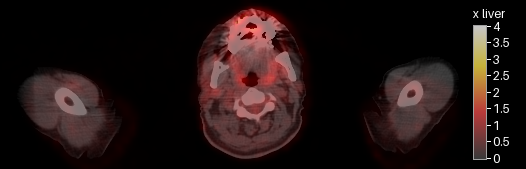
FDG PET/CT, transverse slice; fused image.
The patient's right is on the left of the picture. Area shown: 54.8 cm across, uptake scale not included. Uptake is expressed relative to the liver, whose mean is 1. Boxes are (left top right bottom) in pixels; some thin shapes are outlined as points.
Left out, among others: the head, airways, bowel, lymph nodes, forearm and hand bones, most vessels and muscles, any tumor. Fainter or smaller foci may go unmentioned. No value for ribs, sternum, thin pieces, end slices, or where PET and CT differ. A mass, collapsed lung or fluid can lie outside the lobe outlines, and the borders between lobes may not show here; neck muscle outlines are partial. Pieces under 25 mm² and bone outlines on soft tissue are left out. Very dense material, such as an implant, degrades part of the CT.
Level of the upper cervical spine.
| Structure | Location | Uptake |
|---|---|---|
| left humerus | (398 80 422 105) | about 0.5 x liver |
| right humerus | (54 87 84 114) | about 0.3 x liver |
| cervical vertebrae (parts of two levels) | (242 88 262 103) and (269 94 274 99) and (234 100 238 107) and (266 103 273 108) and (240 107 271 120) and (235 108 241 115) | - |
Focal uptake at the level of the upper neck, over 4 cm in front of the spine, at (234 13 248 24): up to 1.7 x liver. Focal uptake at the level of the upper neck, over 4 cm in front of the spine, near the midline, at (245 27 259 33): up to 1.7 x liver.